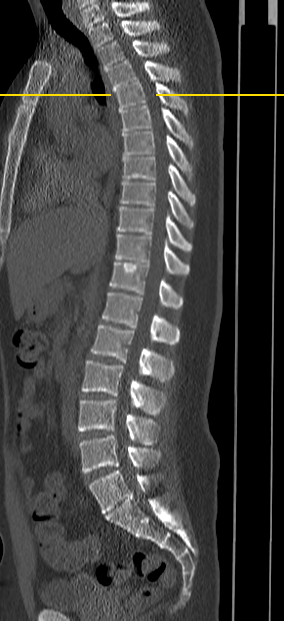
Sagittal CT along the spine; the yellow line, broken over the vertebra, marks the level of the next picture.
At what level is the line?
Level: T5.
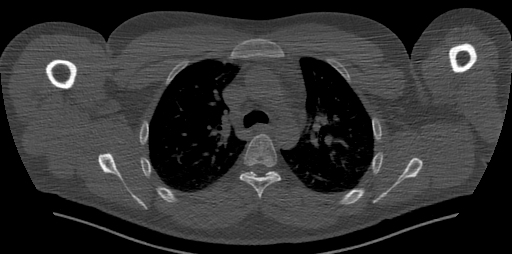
Transverse CT slice, bone window.
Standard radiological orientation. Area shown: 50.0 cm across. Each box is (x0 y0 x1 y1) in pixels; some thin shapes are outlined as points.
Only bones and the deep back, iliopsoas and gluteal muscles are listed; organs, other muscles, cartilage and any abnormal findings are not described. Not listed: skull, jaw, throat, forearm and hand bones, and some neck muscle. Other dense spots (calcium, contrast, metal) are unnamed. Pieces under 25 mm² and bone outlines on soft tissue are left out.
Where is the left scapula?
Outline 414,157 422,162 419,172 413,177 405,178 384,196 374,201 397,180 409,160.
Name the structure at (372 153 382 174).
Left 4th rib.
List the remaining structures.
Right deep back muscles: (217 184 254 209)
Right humerus: (45 59 77 88)
Right 5th rib: (158 189 176 201)
Left deep back muscles: (264 184 300 211)
Sternum: (230 38 283 57)
Right 3rd rib: (140 122 148 143)
Right scapula: outline 107,152 112,155 126,186 146,207 131,195 115,174 102,170 98,157
Right 2nd rib: (166 62 187 83)
Left humerus: (448 42 477 72)
Left 5th rib: (340 190 362 203)
Right 4th rib: (141 158 150 177)
T5 vertebra: (244 135 276 166) and (240 172 280 195)
Left 3rd rib: (372 119 380 140)
Left 2nd rib: (329 59 350 81)